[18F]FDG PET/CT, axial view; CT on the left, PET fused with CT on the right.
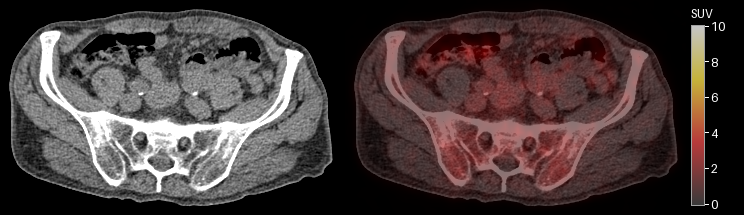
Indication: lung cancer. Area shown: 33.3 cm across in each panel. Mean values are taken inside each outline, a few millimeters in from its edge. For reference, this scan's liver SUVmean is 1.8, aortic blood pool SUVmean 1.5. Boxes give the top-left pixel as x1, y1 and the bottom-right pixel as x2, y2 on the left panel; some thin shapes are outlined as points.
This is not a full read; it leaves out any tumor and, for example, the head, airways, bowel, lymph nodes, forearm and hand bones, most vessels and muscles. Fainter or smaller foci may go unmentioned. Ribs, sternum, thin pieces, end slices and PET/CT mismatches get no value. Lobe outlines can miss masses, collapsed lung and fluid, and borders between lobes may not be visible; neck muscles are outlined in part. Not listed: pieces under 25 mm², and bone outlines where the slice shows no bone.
Pelvis.
Outlined structures:
Left iliac artery: x1=183 y1=79 x2=200 y2=93
Right iliac artery: x1=129 y1=79 x2=147 y2=95
Left iliac vein: x1=186 y1=97 x2=211 y2=118; SUVmean about 1.1, below the liver
Right iliac vein: x1=120 y1=94 x2=139 y2=110; SUVmean about 1.5, below the liver
Left deep back muscles: x1=165 y1=176 x2=190 y2=195; SUVmean about 0.8
Right deep back muscles: x1=128 y1=171 x2=153 y2=192; SUVmean about 0.7
Left gluteus maximus: outline 286,148 296,153 296,159 288,169 233,192 215,193 238,171; SUVmean about 0.6
Right gluteus maximus: x1=40 y1=137 x2=96 y2=184; SUVmean about 0.6
Left gluteus medius: outline 306,80 313,85 321,100 311,132 302,138 286,139 237,166 238,153 251,137 276,127 298,109; SUVmean about 0.6
Right gluteus medius: outline 18,82 28,83 46,105 73,123 87,140 87,149 78,149 37,126 21,107 17,96; SUVmean about 0.6
Left gluteus minimus: outline 298,77 301,79 301,92 297,97 296,104 288,115 275,121 288,106
Right gluteus minimus: outline 37,51 37,75 43,90 53,100 54,106 41,98 32,81 31,60
Left iliopsoas: x1=206 y1=62 x2=285 y2=121; SUVmean about 0.8
Right iliopsoas: x1=54 y1=68 x2=124 y2=110; SUVmean about 0.7
Left ilium: outline 287,50 302,54 291,78 287,105 280,114 256,127 244,139 222,179 206,189 196,189 193,185 196,171 215,150 225,132 224,123 249,122 264,114 278,99 288,60; SUVmean about 1.6
Right ilium: outline 45,31 59,32 53,45 51,68 62,95 83,111 105,112 100,120 113,149 124,161 125,175 116,186 109,184 94,164 81,123 51,98 40,81 40,36; SUVmean about 1.6
Sacrum: x1=102 y1=113 x2=224 y2=187; SUVmean about 1.6